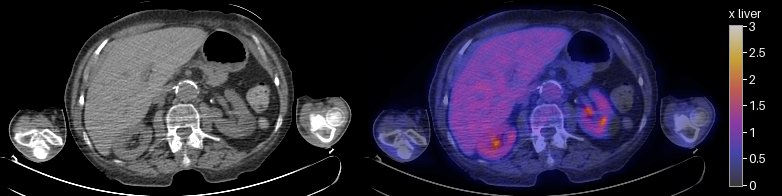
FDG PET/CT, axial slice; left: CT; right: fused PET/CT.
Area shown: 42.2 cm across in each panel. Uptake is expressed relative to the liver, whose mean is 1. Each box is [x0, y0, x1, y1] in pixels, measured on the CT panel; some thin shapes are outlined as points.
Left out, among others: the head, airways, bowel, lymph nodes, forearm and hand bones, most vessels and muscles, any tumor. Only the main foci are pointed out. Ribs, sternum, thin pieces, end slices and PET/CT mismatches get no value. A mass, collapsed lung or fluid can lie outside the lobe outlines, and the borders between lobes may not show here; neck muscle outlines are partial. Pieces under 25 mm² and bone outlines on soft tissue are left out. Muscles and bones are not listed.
Abdomen.
On this slice:
- Left kidney: [213, 92, 253, 137]; mean uptake 1.0 times the liver's
- Right kidney: [113, 125, 151, 159]; mean uptake 1.3 times the liver's
- Liver: [84, 28, 207, 155]; here 1.0 times the whole liver's mean
- Pancreas: outline 199,65 205,65 209,70 214,72 217,78 223,79 223,82 217,86 209,84 203,70 199,66 191,66
- Stomach: [200, 29, 248, 79]; mean uptake 0.3 times the liver's
- Aorta: [175, 80, 198, 100]; mean uptake 0.8 times the liver's
- Inferior vena cava: [152, 89, 165, 102]